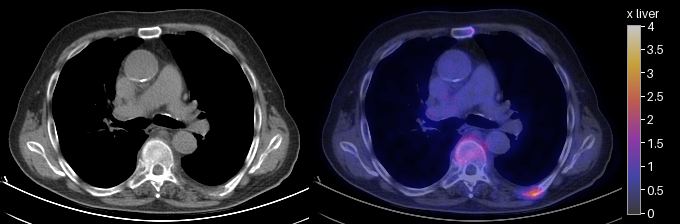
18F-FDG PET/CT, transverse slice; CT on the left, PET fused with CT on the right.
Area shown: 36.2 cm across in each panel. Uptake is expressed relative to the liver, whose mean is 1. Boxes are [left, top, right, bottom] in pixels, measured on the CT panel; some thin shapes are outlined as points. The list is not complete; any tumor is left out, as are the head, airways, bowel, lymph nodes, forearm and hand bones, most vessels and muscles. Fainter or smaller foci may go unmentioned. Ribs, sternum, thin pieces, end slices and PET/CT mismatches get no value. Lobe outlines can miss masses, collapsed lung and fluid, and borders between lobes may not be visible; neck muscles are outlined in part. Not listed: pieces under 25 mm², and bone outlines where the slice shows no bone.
Chest.
Left lower lobe, [182, 133, 245, 184], mean uptake 0.2 times the liver's. The right lower lobe is at [84, 130, 147, 187], mean uptake 0.3 times the liver's. Left upper lobe, [163, 32, 253, 152], mean uptake 0.2 times the liver's. Right upper lobe [53, 38, 142, 178]: mean uptake 0.2 times the liver's. The aorta is at [125, 50, 157, 79] and [172, 130, 197, 154], mean uptake 0.7 times the liver's. Pulmonary artery outline 166,67 178,73 180,99 197,119 207,122 206,131 191,130 173,115 165,103 136,109 141,96: mean uptake 0.7 times the liver's. Left deep back muscles [162, 183, 192, 200]: mean uptake 0.4 times the liver's. Right deep back muscles, [127, 183, 153, 197], mean uptake 0.4 times the liver's. The left scapula is at outline 276,135 281,138 277,147 271,149 264,156 258,167 249,172 249,170 258,163 260,156. The right scapula is at outline 28,142 38,143 43,148 44,154 50,164 55,169 63,172 64,175 56,173 42,154 29,148. Sternum: [138, 27, 161, 38]. Vertebrae (parts of two levels): [130, 141, 182, 187] and [152, 181, 162, 190]. Right ribs at [68, 45, 85, 58] and [47, 73, 57, 99] and [48, 123, 58, 148] and [61, 163, 76, 182] and [92, 185, 120, 195]. Left ribs: [243, 69, 255, 88] and [254, 108, 260, 128] and [246, 140, 257, 165] and [220, 175, 240, 194].
A focus of increased uptake lies in the chest, left of the midline, next to a left rib, at [211, 187, 229, 198]; peak uptake 2.6 times the liver's mean. There is a focus of increased uptake in the chest, near the midline, next to the spine (peak uptake 1.5 times the liver's mean), at [150, 137, 161, 141]. At the edge of a vertebra, degenerative change or muscle can take up FDG; infection, inflammation or a tumor can look the same.